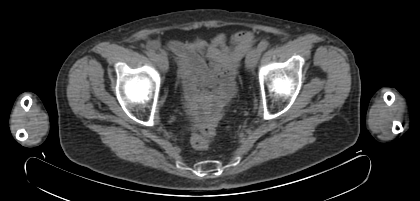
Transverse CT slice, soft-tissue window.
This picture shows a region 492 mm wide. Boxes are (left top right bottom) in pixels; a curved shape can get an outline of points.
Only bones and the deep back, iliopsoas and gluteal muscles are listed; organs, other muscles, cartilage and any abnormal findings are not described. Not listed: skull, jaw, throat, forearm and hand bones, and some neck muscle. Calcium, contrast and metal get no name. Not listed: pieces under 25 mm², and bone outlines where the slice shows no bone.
Pelvis.
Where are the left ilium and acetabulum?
At (259 55 303 119).
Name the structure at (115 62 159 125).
Right ilium and acetabulum.
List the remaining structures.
Right gluteus minimus: outline 93,64 100,68 106,88 125,116 112,111 95,95 89,75
Right gluteus maximus: (91 125 174 171)
Right gluteus medius: (68 68 104 120)
Sacrum: outline 237,157 239,161 235,165 226,166 217,175 209,171 200,176 190,169 176,165 180,162 191,169 200,162 217,161 223,167 233,163
Left gluteus minimus: outline 318,52 325,56 318,88 300,108 286,114 308,79 314,65 313,58
Right iliopsoas: (102 46 149 67)
Left gluteus medius: (299 54 346 118)
Left gluteus maximus: outline 317,116 326,116 326,120 307,143 259,165 244,165 251,154 273,135 291,124
Left iliopsoas: (263 37 312 62)